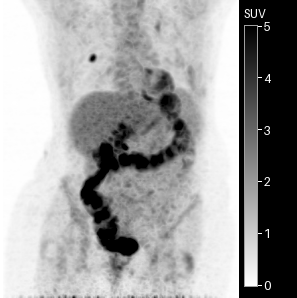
MIP of an FDG PET scan, seen from the front, shoulders to thighs, in inverted gray scale.
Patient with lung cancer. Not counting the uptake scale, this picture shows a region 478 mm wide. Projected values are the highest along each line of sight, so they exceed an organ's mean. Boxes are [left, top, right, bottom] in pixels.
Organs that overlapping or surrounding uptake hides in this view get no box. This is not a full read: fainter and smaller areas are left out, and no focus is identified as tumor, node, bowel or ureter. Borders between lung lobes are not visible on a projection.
The liver is at [66, 90, 168, 179], projected value about SUV 2.6. The left kidney is at [157, 99, 192, 159], peak SUV 4.9 in this picture. Right kidney [95, 117, 138, 171]: peak above SUV 5, the top of the scale. Urinary bladder [95, 219, 139, 258]: peak above SUV 5, the top of the scale.
A focus of increased uptake lies in the chest, right of the midline, at [88, 53, 96, 61]; peak above SUV 5, the top of the scale.
There is also increased uptake at [92, 141, 175, 172], [79, 166, 110, 225], [172, 123, 183, 138] and [108, 216, 117, 221] on this projection (brightest of these: peak above SUV 5, the top of the scale).